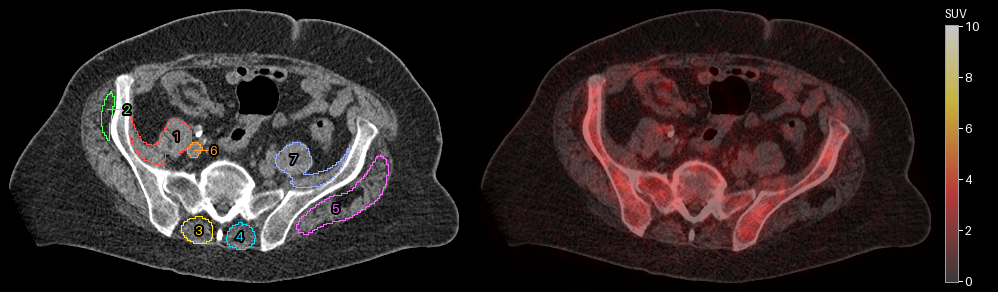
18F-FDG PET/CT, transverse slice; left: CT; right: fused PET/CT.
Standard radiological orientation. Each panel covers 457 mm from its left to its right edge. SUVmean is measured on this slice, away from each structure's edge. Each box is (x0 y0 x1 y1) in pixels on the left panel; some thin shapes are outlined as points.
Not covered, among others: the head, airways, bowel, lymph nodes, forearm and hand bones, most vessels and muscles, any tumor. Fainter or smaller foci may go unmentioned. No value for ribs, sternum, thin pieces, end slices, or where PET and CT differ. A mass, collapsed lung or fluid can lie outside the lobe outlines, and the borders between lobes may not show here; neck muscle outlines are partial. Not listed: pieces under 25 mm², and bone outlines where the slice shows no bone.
Pelvis.
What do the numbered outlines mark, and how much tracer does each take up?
1: right iliopsoas, SUVmean 1.1
2: right gluteus minimus, SUVmean 0.9
3: right deep back muscles, SUVmean 1.0
4: left deep back muscles, SUVmean 0.9
5: left gluteus medius, SUVmean 0.5
6: right iliac vein
7: left iliopsoas, SUVmean 1.1
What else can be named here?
Left iliac artery: (267 151 277 161)
Right iliac artery: (193 125 202 137)
Left iliac vein: (259 161 274 177)
Right gluteus maximus: outline 109,198 117,199 131,208 143,221 143,224 139,226 121,214 110,204
Right gluteus medius: outline 86,124 98,131 131,174 145,198 145,206 141,209 102,181 87,160 82,146 82,128; SUVmean 0.7
Left ilium: outline 364,119 371,122 377,132 369,142 357,175 304,207 289,225 282,243 271,249 261,249 261,231 270,213 290,190 314,190 331,181 340,172 352,149 358,132 356,124; SUVmean 2.5
Right ilium: outline 121,74 128,74 132,79 129,85 129,140 142,161 165,171 161,187 166,197 177,205 177,224 169,235 162,234 150,221 146,195 132,165 112,137 116,78; SUVmean 2.6
Sacrum: (162 161 283 223) and (218 228 222 237); SUVmean 2.2